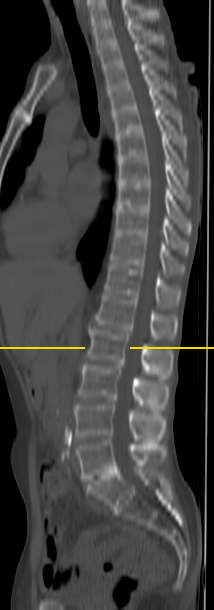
The yellow line on this side view shows where the following axial slice lies.
The slice is at L2.
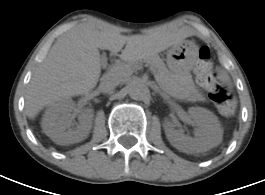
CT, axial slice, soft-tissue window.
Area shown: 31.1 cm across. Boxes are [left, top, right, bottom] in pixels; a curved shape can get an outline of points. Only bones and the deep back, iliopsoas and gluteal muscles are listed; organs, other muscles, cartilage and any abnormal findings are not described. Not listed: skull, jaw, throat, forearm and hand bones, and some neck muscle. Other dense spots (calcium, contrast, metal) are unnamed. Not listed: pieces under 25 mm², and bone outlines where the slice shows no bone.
The L2 vertebra is at outline 123,104 136,105 142,109 145,117 145,140 161,151 148,149 143,157 137,150 132,150 127,156 127,171 125,153 122,150 109,154 105,147 93,148 109,139 110,114 115,107. Left 9th rib: [237, 80, 242, 89]. Left 10th rib at [242, 108, 246, 120]. Left 11th rib at [227, 142, 235, 153]. Left 12th rib at [199, 161, 210, 166]. The right 9th rib is at [24, 72, 29, 83]. Right 10th rib at [19, 98, 23, 110]. Right 11th rib: [27, 130, 36, 144]. Right 12th rib: [52, 153, 64, 158]. Left deep back muscles: [132, 154, 191, 179]. The right deep back muscles are at [67, 152, 123, 178]. Left psoas: [150, 118, 160, 142]. Right psoas at [94, 114, 105, 140].